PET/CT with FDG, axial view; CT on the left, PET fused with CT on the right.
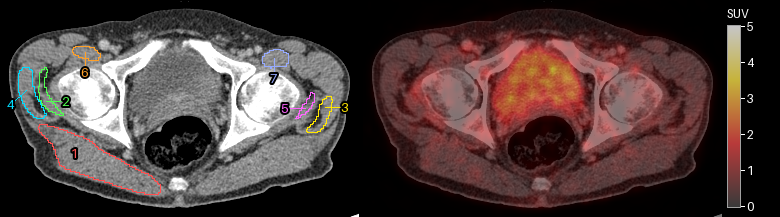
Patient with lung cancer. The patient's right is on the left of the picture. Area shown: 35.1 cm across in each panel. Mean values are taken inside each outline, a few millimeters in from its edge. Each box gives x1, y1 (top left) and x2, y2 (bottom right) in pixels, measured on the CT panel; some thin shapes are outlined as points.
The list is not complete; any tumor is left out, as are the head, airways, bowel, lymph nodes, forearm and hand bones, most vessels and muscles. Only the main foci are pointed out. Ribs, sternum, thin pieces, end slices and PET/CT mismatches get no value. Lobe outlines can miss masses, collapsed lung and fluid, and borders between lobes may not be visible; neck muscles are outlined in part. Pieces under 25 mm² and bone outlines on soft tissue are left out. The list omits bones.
The slice passes through the pelvis.
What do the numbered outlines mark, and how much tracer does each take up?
1: right gluteus maximus, SUVmean 0.6
2: right gluteus minimus
3: left gluteus medius
4: right gluteus medius, SUVmean 0.5
5: left gluteus minimus
6: right iliopsoas, SUVmean 0.7
7: left iliopsoas, SUVmean 0.6
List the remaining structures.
Urinary bladder: x1=130 y1=49 x2=215 y2=110; peak SUV 3.6 in this picture
Left femoral artery: x1=255 y1=46 x2=261 y2=52
Right femoral artery: x1=99 y1=39 x2=108 y2=49
Left femoral vein: x1=238 y1=49 x2=251 y2=57
Right femoral vein: x1=109 y1=46 x2=120 y2=52
Left gluteus maximus: x1=196 y1=133 x2=323 y2=192; SUVmean 0.6